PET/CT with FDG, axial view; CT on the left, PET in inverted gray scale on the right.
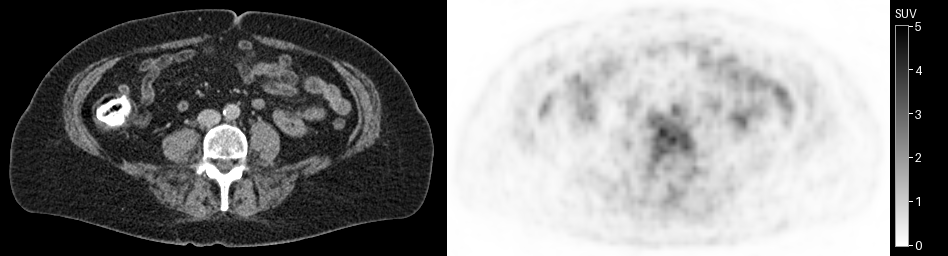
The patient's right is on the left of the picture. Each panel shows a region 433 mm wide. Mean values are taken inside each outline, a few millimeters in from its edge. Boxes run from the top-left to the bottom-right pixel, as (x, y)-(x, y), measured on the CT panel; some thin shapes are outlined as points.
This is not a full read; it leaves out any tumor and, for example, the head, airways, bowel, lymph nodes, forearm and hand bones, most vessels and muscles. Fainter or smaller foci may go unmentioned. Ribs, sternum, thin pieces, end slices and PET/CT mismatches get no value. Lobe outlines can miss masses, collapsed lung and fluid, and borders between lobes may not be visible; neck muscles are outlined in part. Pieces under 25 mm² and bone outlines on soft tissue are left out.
The slice passes through the abdomen.
| Structure | Location | Uptake |
|---|---|---|
| aorta | (223, 104)-(239, 118) | - |
| inferior vena cava | (197, 110)-(221, 126) | SUVmean 2.3 |
| left deep back muscles | (232, 176)-(291, 215) | SUVmean 0.9 |
| right deep back muscles | (152, 175)-(218, 217) | SUVmean 0.9 |
| left psoas | (251, 122)-(278, 161) | SUVmean 0.8 |
| right psoas | (165, 128)-(198, 161) | SUVmean 0.9 |
| vertebrae (parts of two levels) | (203, 125)-(247, 158) and outline (209, 167) (218, 170) (222, 175) (227, 175) (235, 168) (241, 170) (241, 177) (234, 178) (228, 184) (227, 209) (222, 209) (222, 188) (219, 182) (216, 178) (209, 177) (206, 172) and (197, 167)-(204, 174) | SUVmean 2.8 |